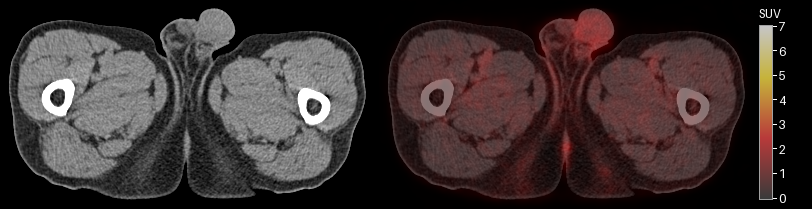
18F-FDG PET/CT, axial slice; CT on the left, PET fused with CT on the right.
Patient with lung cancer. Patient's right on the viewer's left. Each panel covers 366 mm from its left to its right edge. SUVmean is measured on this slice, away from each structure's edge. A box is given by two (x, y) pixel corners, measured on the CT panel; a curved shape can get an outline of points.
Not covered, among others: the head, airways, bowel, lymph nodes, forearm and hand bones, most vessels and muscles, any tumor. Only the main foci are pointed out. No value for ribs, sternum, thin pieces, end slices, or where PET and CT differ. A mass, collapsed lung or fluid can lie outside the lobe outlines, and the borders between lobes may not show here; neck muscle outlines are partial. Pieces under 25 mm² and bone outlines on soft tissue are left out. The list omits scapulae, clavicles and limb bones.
Level of the upper thighs, below the pelvic bones.
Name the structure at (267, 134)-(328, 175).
Left gluteus maximus, SUVmean 0.5.
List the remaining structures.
Right gluteus maximus: (42, 130)-(112, 175); SUVmean 0.4